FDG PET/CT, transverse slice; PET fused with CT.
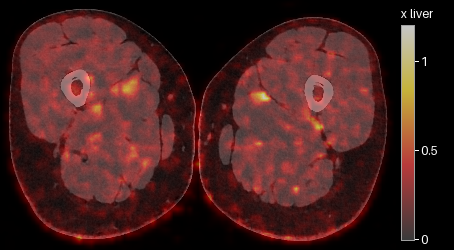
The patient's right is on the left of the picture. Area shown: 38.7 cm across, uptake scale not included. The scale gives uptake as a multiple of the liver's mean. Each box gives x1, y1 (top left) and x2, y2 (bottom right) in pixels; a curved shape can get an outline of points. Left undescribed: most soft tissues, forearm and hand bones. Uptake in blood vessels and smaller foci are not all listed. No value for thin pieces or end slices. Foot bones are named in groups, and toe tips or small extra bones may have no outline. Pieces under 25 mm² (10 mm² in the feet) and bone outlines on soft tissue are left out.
Thighs.
| Structure | Location | Uptake |
|---|---|---|
| left femur | x1=304 y1=73 x2=333 y2=111 | mean uptake 0.2 times the liver's |
| right femur | x1=60 y1=67 x2=90 y2=106 | mean uptake 0.2 times the liver's |